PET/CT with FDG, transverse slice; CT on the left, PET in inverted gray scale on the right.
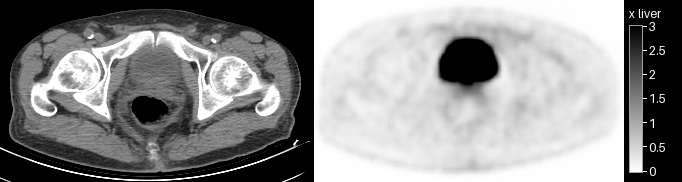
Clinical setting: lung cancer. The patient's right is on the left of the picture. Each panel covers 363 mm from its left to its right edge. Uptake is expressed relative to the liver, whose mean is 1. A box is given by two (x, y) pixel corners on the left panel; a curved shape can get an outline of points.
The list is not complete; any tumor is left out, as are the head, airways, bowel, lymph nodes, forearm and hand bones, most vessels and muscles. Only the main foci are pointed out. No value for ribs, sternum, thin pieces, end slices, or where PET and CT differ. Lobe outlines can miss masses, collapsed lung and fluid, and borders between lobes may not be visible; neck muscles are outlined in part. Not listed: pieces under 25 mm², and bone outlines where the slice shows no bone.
Pelvic level.
Structures:
- Urinary bladder: (129, 44)-(180, 84); peak above 3 times the liver's mean, the top of the scale
- Left femoral artery: (211, 33)-(220, 42)
- Right femoral artery: (84, 29)-(93, 38)
- Left femoral vein: (202, 36)-(210, 44)
- Right femoral vein: (94, 33)-(104, 41)
- Left gluteus maximus: (169, 113)-(271, 159); mean uptake 0.3 times the liver's
- Right gluteus maximus: (28, 116)-(135, 161); mean uptake 0.3 times the liver's
- Right gluteus medius: (19, 74)-(31, 97)
- Left iliopsoas: (220, 37)-(250, 53); mean uptake 0.5 times the liver's
- Right iliopsoas: (55, 33)-(83, 46); mean uptake 0.3 times the liver's
- Left acetabulum, superior pubic ramus and ischium: outline (161, 32) (181, 37) (191, 45) (215, 54) (215, 59) (209, 63) (203, 77) (206, 84) (231, 98) (227, 104) (205, 118) (197, 117) (200, 100) (197, 66) (179, 54) (178, 43) (173, 37) (167, 37) (156, 44); mean uptake 0.6 times the liver's
- Right acetabulum, ischium and pubic bone: outline (144, 31) (152, 34) (152, 40) (128, 55) (117, 58) (109, 68) (105, 93) (109, 118) (76, 100) (75, 93) (90, 88) (104, 74) (103, 65) (94, 56) (92, 49) (114, 45) (132, 34); mean uptake 0.4 times the liver's
- Coccyx or lowest sacrum: (151, 150)-(156, 158)
- Left femur: (209, 55)-(264, 98) and (256, 86)-(279, 115); mean uptake 0.4 times the liver's
- Right femur: (31, 50)-(100, 115); mean uptake 0.2 times the liver's